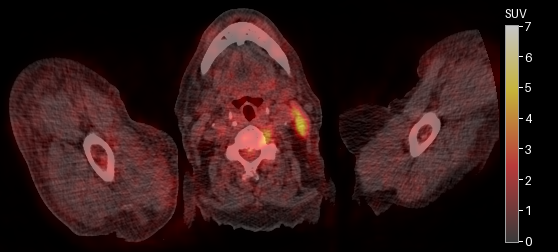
FDG PET/CT, transverse slice; fused image.
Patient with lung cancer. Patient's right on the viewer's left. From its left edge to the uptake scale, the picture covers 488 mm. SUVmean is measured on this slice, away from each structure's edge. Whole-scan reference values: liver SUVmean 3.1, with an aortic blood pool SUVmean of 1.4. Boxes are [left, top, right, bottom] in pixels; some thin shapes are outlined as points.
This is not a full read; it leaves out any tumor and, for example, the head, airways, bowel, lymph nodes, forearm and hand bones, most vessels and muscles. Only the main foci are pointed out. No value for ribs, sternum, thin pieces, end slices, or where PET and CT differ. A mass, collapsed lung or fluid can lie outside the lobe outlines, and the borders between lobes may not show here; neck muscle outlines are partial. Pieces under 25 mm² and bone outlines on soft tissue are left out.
Level of the middle cervical spine.
[{"structure": "left humerus", "location": "[409, 112, 440, 157]", "uptake": "SUVmean 1.2"}, {"structure": "right humerus", "location": "[83, 133, 114, 182]", "uptake": "SUVmean 1.4"}, {"structure": "cervical vertebrae (parts of two levels)", "location": "[239, 126, 259, 138] and outline 260,132 265,145 275,144 278,151 275,157 263,157 259,161 255,169 258,178 251,175 243,178 245,166 238,158 229,158 226,150 236,143 237,135 248,141 258,138", "uptake": "SUVmean 1.9"}]
There is a focus of increased uptake at the level of the middle of the neck, far left of the midline (peak SUV 5.2 in this picture), at [297, 113, 304, 133].